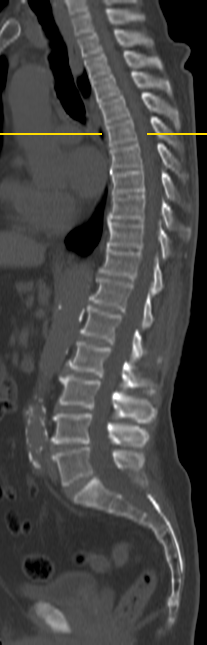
Sagittal CT along the spine; the yellow line, broken over the vertebra, marks the level of the next picture.
The slice is at T6.
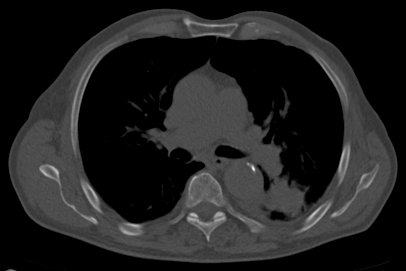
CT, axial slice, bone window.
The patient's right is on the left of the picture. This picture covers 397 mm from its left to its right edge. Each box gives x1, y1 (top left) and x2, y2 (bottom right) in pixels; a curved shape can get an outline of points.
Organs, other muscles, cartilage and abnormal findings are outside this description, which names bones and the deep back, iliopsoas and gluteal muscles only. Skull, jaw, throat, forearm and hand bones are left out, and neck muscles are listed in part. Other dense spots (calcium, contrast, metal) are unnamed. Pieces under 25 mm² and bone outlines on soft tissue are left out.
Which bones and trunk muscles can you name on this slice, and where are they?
T6 vertebra at x1=187 y1=173 x2=224 y2=206 and outline 187,216 204,222 213,221 222,216 226,220 217,225 207,238 200,228 187,220. Part of T7 at x1=214 y1=212 x2=223 y2=217. The left 4th rib is at outline 313,53 326,62 343,85 347,108 333,81 328,77. Left 5th rib: x1=338 y1=145 x2=349 y2=184. Left 6th rib: outline 325,202 330,202 329,206 313,225 304,231 294,232 300,230 304,226 305,219 314,210 323,206. The left 7th rib is at x1=227 y1=206 x2=252 y2=230 and x1=254 y1=221 x2=261 y2=231. Right 4th rib: outline 100,52 101,57 90,72 79,101 74,154 71,141 74,96 85,70. The right 5th rib is at x1=82 y1=181 x2=101 y2=212. Right 6th rib at x1=119 y1=224 x2=143 y2=234. Sternum at x1=188 y1=21 x2=236 y2=36. Left scapula: outline 376,166 377,171 370,184 356,194 342,213 331,217 353,197 361,176. Right scapula: outline 43,164 49,164 58,170 61,191 65,200 82,214 94,218 96,223 83,217 63,200 58,183 40,171 39,167. Left deep back muscles: x1=213 y1=226 x2=252 y2=248. Right deep back muscles at x1=164 y1=226 x2=203 y2=248.